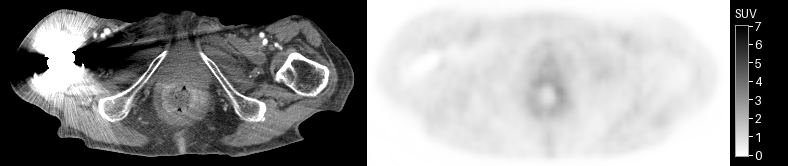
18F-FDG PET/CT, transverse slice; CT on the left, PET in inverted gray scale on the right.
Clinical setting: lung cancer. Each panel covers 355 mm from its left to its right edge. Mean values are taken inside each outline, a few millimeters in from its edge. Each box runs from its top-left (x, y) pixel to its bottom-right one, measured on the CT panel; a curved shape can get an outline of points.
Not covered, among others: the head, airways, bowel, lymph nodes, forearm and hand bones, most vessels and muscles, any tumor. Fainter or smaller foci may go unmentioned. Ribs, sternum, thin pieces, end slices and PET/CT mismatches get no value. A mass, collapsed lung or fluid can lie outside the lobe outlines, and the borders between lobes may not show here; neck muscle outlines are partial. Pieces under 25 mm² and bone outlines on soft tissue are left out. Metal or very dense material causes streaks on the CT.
The slice passes through the pelvis.
| Structure | Location | Uptake |
|---|---|---|
| left gluteus maximus | (229, 101) to (316, 145) | SUVmean 0.8 |
| right gluteus maximus | outline (60, 99) (76, 102) (110, 124) (136, 130) (145, 140) (142, 143) (123, 143) (87, 134) (67, 120) (58, 105) | SUVmean 0.8 |
| left iliopsoas | (277, 52) to (286, 60) | - |
| left inferior pubic (ischiopubic) ramus and ischium | outline (198, 52) (216, 64) (238, 93) (265, 104) (262, 120) (249, 121) (235, 111) (229, 96) | SUVmean 0.7 |
| right inferior pubic (ischiopubic) ramus and ischium | outline (163, 52) (166, 54) (159, 65) (134, 93) (128, 112) (119, 120) (103, 117) (98, 109) (100, 99) (125, 92) | SUVmean 0.7 |
| left femur | (276, 52) to (329, 96) | SUVmean 0.4 |
| right femur | (32, 42) to (85, 94) | SUVmean 0.4 |